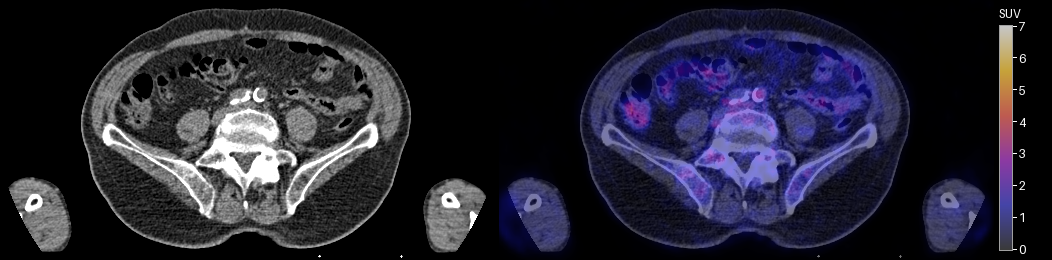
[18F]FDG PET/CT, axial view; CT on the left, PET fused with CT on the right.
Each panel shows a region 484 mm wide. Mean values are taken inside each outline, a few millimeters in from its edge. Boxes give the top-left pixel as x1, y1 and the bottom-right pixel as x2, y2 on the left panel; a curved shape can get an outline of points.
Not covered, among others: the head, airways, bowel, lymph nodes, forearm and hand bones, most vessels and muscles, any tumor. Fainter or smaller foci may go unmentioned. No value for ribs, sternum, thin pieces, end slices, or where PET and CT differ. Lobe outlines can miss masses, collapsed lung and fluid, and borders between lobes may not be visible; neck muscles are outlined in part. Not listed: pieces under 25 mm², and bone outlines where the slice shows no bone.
The slice passes through the pelvis.
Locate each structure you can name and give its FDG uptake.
Anatomy and uptake:
Left common iliac artery: x1=253 y1=87 x2=266 y2=102
Right common iliac artery: x1=228 y1=89 x2=250 y2=103
Left iliac vein: x1=234 y1=101 x2=252 y2=108
Right iliac vein: x1=211 y1=107 x2=227 y2=125
Left paraspinal muscles: x1=251 y1=187 x2=281 y2=222; mean SUV 0.7
Right paraspinal muscles: x1=216 y1=180 x2=241 y2=220; mean SUV 0.7
Right gluteus maximus: x1=181 y1=200 x2=189 y2=205
Left gluteus medius: outline 358,149 363,151 355,162 318,190 310,190 313,181 328,166; mean SUV 0.6
Right gluteus medius: outline 117,147 166,170 183,184 184,191 174,191 160,182 122,156; mean SUV 0.5
Left psoas muscle: x1=287 y1=107 x2=315 y2=142; mean SUV 0.9
Right psoas muscle: x1=177 y1=110 x2=207 y2=142; mean SUV 0.8
Right iliacus muscle: x1=139 y1=143 x2=172 y2=156
Left iliac bone: outline 368,123 377,126 377,142 353,149 322,168 310,181 293,213 288,214 285,197 299,167 340,149; mean SUV 1.3
Right iliac bone: outline 108,123 118,127 137,146 159,157 186,161 195,167 215,192 210,217 202,213 187,186 169,169 126,146 105,143 102,132; mean SUV 1.4
Sacrum: x1=196 y1=137 x2=294 y2=175; mean SUV 1.6
Vertebra: x1=217 y1=109 x2=278 y2=139 and x1=257 y1=166 x2=267 y2=174; mean SUV 1.7